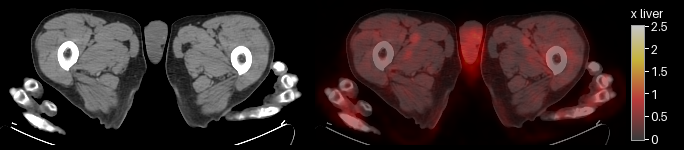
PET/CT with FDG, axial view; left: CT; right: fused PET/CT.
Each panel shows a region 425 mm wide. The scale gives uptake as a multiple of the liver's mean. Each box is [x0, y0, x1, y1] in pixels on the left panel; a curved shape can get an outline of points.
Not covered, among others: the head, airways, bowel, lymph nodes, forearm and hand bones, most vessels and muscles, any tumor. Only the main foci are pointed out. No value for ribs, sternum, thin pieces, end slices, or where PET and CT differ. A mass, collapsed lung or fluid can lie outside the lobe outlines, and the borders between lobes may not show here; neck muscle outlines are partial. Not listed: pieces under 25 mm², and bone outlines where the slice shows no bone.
Upper thighs.
On this slice:
Left gluteus maximus: [202, 82, 229, 107]; mean uptake 0.3 times the liver's
Right gluteus maximus: [79, 79, 114, 107]; mean uptake 0.3 times the liver's
Left femur: [231, 46, 251, 74]; mean uptake 0.3 times the liver's
Right femur: [57, 41, 78, 70]; mean uptake 0.2 times the liver's